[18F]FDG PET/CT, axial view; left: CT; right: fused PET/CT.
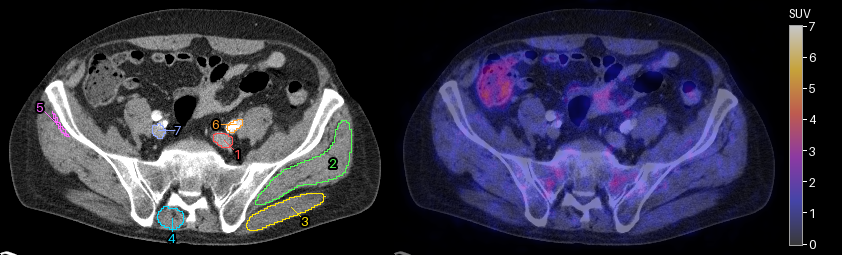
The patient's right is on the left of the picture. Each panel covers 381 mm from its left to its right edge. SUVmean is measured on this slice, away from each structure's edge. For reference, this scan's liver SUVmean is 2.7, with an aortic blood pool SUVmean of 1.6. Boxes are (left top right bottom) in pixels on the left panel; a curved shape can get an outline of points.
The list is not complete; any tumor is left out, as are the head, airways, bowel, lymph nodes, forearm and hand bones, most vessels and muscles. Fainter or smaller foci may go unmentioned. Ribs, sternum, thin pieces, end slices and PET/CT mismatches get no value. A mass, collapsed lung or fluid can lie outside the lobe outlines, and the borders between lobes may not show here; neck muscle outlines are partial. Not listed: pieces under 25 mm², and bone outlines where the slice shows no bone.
Pelvis.
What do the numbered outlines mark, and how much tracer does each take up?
1: left iliac vein
2: left gluteus medius, SUVmean 1.0
3: left gluteus maximus, SUVmean 0.9
4: right deep back muscles, SUVmean 0.9
5: right gluteus minimus
6: left iliac artery
7: right iliac vein
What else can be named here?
Right iliac artery: (152 111 162 119)
Left deep back muscles: (197 211 216 230); SUVmean 0.9
Right gluteus maximus: (64 186 128 224); SUVmean 0.8
Right gluteus medius: outline 41,117 46,117 70,143 102,163 122,185 125,198 122,201 109,198 74,173 55,167 41,150 38,139 38,120; SUVmean 1.1
Left gluteus minimus: (306 123 333 156)
Left iliacus: outline 317,97 320,102 316,119 296,147 268,159 255,158 255,151 273,133 296,122; SUVmean 1.1
Left psoas: (241 108 271 141); SUVmean 1.2
Right iliacus: outline 72,102 79,103 100,128 106,131 115,129 122,134 131,143 131,152 110,150 89,138 73,118; SUVmean 1.1
Right psoas: (124 99 151 136); SUVmean 1.1
Left ilium: outline 326,88 336,91 342,97 342,104 326,120 319,141 308,152 280,165 246,206 243,221 231,232 224,232 221,206 243,184 249,175 249,166 274,162 303,142 317,119; SUVmean 1.1
Right ilium: outline 55,80 62,80 77,127 109,153 134,159 134,172 156,206 151,225 141,225 133,218 129,194 113,166 64,127 46,92 47,86; SUVmean 1.1
Sacrum: (133 148 248 207) and outline 172,194 177,194 187,206 191,206 200,197 203,197 206,207 205,209 197,207 194,210 194,221 187,221 188,210 183,209 180,205 169,205 and (178 190 200 195); SUVmean 1.5